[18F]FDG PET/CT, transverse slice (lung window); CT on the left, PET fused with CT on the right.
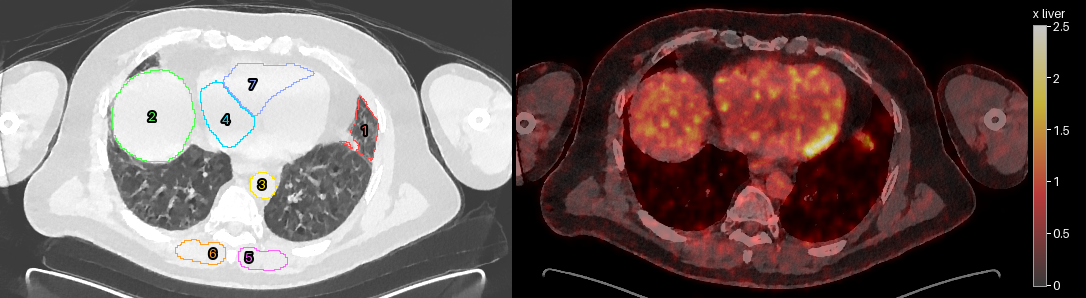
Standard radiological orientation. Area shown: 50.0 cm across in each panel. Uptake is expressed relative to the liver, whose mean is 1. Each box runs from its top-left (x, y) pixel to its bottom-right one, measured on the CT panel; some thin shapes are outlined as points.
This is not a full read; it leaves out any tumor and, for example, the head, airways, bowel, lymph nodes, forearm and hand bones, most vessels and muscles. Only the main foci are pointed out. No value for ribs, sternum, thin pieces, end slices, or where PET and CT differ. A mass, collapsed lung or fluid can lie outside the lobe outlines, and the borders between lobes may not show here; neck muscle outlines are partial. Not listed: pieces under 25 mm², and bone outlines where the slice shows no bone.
Level of the lung bases and upper abdomen.
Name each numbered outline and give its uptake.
1: upper lobe of the left lung, about 0.3 x liver
2: liver, mean uptake on this slice 0.9 times the whole liver's mean
3: aorta, about 0.8 x liver
4: right atrium, about 0.8 x liver
5: left paraspinal muscles, about 0.3 x liver
6: right paraspinal muscles, about 0.4 x liver
7: right ventricle, about 0.9 x liver
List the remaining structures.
Lower lobe of the left lung: (264, 142) to (372, 241); about 0.3 x liver
Lower lobe of the right lung: (107, 132) to (232, 230); about 0.2 x liver
Middle lobe of the right lung: (130, 55) to (157, 74)
Heart muscle: outline (314, 74) (322, 77) (330, 90) (327, 124) (310, 149) (284, 153) (281, 147) (303, 139) (317, 124) (323, 98) (320, 85) (312, 84) (283, 104) (271, 119) (267, 132) (261, 126) (261, 111) (272, 97); about 1.3 x liver
Left atrium: (246, 134) to (279, 156)
Left ventricle: (268, 85) to (322, 146); about 0.9 x liver
IVC: (207, 133) to (237, 151)
Left humerus: (468, 107) to (490, 129); about 0.2 x liver
Right humerus: (0, 112) to (19, 134); about 0.2 x liver
Sternum: (235, 39) to (256, 50)
Vertebrae (parts of two levels): (215, 187) to (258, 223) and (213, 231) to (254, 246) and (227, 251) to (234, 263)
Right ribs: (135, 37) to (165, 62) and (100, 91) to (108, 116) and (97, 140) to (108, 170) and outline (120, 207) (144, 224) (170, 237) (170, 241) (146, 238) (129, 224) and (200, 211) to (217, 233)
Left ribs: (321, 50) to (356, 84) and (377, 102) to (385, 133) and (365, 168) to (380, 204) and (253, 218) to (263, 239) and (291, 242) to (327, 256)